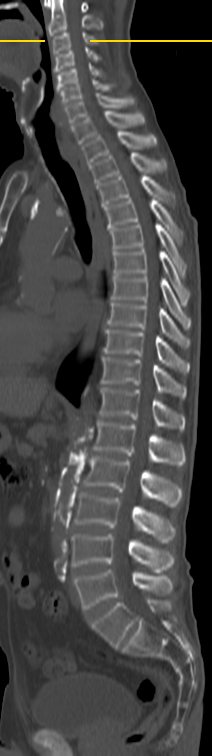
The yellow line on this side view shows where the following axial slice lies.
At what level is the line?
The line runs through the body of C3.
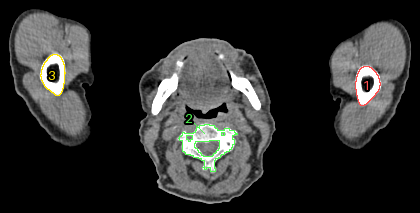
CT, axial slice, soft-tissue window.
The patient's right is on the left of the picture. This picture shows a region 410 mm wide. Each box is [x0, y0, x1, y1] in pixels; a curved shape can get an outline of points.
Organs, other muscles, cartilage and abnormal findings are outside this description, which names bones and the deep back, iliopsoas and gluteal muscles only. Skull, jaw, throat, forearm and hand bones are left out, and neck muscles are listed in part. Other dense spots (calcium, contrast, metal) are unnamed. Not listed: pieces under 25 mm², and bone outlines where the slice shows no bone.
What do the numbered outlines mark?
1: left humerus
2: C3
3: right humerus